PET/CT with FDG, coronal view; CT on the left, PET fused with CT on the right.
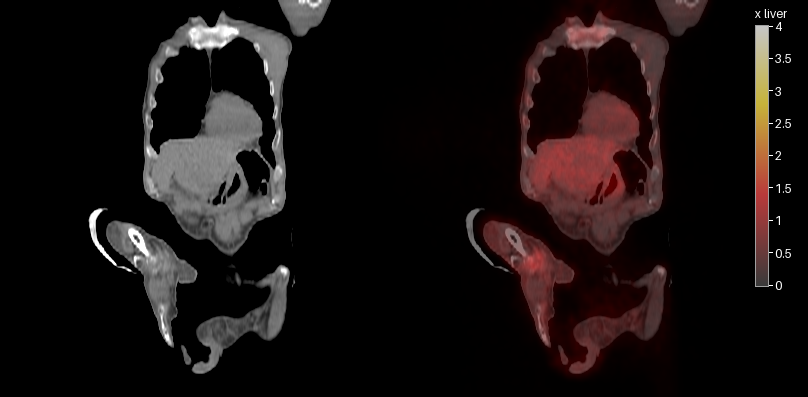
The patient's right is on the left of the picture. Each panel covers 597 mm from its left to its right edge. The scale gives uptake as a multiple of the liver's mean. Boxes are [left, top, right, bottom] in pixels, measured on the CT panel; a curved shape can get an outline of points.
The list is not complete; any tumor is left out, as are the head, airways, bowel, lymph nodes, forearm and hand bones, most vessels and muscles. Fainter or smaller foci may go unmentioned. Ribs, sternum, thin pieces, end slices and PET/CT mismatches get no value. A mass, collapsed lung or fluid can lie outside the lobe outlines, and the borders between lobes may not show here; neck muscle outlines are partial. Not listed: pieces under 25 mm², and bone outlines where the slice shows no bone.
The plane lies in the front part of the trunk.
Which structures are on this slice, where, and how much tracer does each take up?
[{"structure": "liver", "location": "[152, 138, 239, 187]", "uptake": "here 0.9 times the whole liver's mean"}, {"structure": "lower lobe of the left lung", "location": "[262, 138, 274, 165]"}, {"structure": "lower lobe of the right lung", "location": "[155, 144, 157, 149]"}, {"structure": "middle lobe of the right lung", "location": "[151, 88, 207, 146]", "uptake": "about 0.1 x liver"}, {"structure": "upper lobe of the left lung", "location": "[211, 41, 274, 146]", "uptake": "about 0.1 x liver"}, {"structure": "upper lobe of the right lung", "location": "[159, 50, 209, 93]", "uptake": "about 0.2 x liver"}, {"structure": "stomach with its contents", "location": "[210, 163, 246, 208]", "uptake": "about 1.0 x liver"}, {"structure": "heart muscle", "location": "[234, 106, 262, 140]"}, {"structure": "left ventricle", "location": "[240, 113, 257, 140]", "uptake": "about 0.7 x liver"}, {"structure": "right ventricle", "location": "[205, 91, 243, 140]", "uptake": "about 0.6 x liver"}, {"structure": "left iliac bone", "location": "[281, 269, 286, 274]"}, {"structure": "left humerus", "location": "[299, 0, 321, 8]"}, {"structure": "sternum", "location": "[192, 25, 228, 46]"}, {"structure": "left ribs", "location": "[254, 44, 258, 49] and [263, 63, 267, 74] and [269, 81, 273, 96] and [273, 106, 276, 118] and [273, 131, 279, 146]"}]